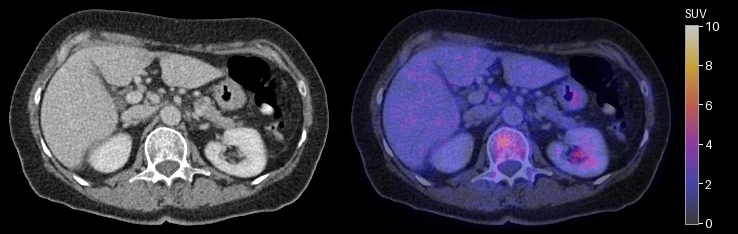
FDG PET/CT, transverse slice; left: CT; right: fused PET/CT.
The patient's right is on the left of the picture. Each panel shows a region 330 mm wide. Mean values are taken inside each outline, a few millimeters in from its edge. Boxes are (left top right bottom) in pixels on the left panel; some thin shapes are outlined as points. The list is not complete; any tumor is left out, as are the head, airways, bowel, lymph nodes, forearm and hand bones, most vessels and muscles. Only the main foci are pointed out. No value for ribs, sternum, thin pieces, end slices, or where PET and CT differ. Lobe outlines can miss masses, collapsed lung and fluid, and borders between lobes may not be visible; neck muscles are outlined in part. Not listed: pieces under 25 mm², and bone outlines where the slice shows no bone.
Abdomen.
| Structure | Location | Uptake |
|---|---|---|
| left adrenal gland | (192 114 198 120) | - |
| gallbladder | (93 67 98 74) | - |
| left kidney | (206 127 266 176) | SUVmean 2.5 |
| right kidney | (89 134 131 173) | SUVmean 1.9 |
| liver | (41 46 157 168) and (159 54 221 88) | SUVmean 2.1 |
| pancreas | (195 97 234 126) | SUVmean 1.7 |
| stomach | (213 78 243 108) | SUVmean 2.5 |
| aorta | (159 106 180 125) | SUVmean 1.8 |
| inferior vena cava | (129 104 152 117) | - |
| portal and splenic vein | (126 90 141 102) and (195 106 200 114) | - |
| left deep back muscles | (175 175 240 206) | SUVmean 0.8 |
| right deep back muscles | (95 183 165 208) | SUVmean 0.9 |
| left psoas | (192 147 200 160) | - |
| right psoas | (136 152 140 165) | - |
| vertebra | (130 127 209 183) | SUVmean 3.5 |
| right ribs | (35 87 40 102) and (41 138 49 154) and (73 175 86 183) | - |
| left ribs | (298 81 305 94) and (299 130 305 145) and (253 174 268 183) | - |
On PET there is increased uptake at (232 151 240 158) and (247 157 250 163), in or next to the left kidney (highest among them: peak SUV 5.0 in this picture).